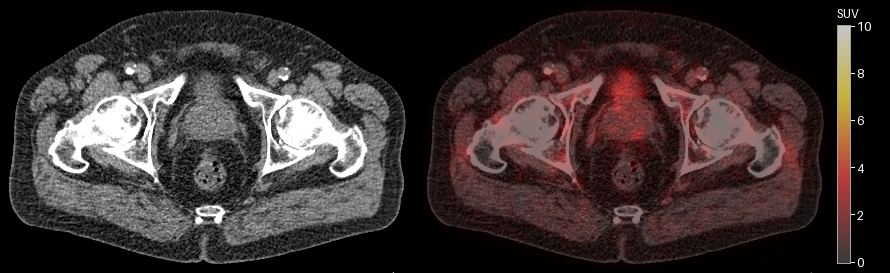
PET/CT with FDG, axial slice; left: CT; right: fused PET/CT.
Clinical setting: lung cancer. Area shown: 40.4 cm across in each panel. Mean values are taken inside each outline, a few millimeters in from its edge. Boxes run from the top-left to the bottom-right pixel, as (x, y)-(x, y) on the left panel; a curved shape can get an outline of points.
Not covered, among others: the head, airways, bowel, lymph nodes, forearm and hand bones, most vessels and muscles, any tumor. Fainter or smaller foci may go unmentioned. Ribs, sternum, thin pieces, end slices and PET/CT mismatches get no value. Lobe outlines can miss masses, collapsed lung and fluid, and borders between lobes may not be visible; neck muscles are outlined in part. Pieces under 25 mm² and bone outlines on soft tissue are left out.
The slice passes through the pelvis.
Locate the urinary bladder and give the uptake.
At (192, 73)-(222, 102); peak SUV 4.1 in this picture.
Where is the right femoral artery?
At (125, 63)-(135, 72).
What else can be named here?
Right femur: (49, 95)-(140, 172); SUVmean 0.7
Right hip bone around the acetabulum: outline (179, 75) (184, 75) (184, 83) (177, 97) (158, 107) (152, 127) (154, 176) (108, 152) (107, 147) (132, 137) (147, 122) (144, 110) (131, 97) (171, 83); SUVmean 1.5
Coccyx or lowest sacrum: (196, 206)-(224, 222)
Right femoral vein: (136, 64)-(151, 82)
Right gluteus maximus: (41, 174)-(184, 240); SUVmean 0.8
Left femur: (277, 98)-(366, 176); SUVmean 0.7
Right iliopsoas: (87, 72)-(120, 96); SUVmean 1.3
Left femoral vein: (267, 70)-(280, 85)
Left gluteus maximus: (225, 170)-(380, 242); SUVmean 0.8
Left iliopsoas: (299, 77)-(334, 112); SUVmean 1.1
Left femoral artery: (279, 67)-(291, 79)
Left hip bone around the acetabulum: outline (235, 77) (255, 89) (289, 97) (283, 108) (276, 109) (272, 115) (272, 129) (278, 137) (278, 130) (288, 143) (312, 150) (311, 154) (261, 176) (267, 157) (267, 133) (261, 113) (245, 102); SUVmean 1.4